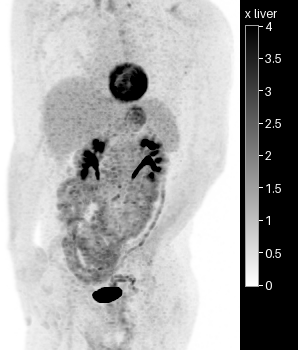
FDG PET maximum intensity projection (MIP), seen from 35° left of the front (left anterior oblique), from the shoulders to the upper thighs; darker means more uptake.
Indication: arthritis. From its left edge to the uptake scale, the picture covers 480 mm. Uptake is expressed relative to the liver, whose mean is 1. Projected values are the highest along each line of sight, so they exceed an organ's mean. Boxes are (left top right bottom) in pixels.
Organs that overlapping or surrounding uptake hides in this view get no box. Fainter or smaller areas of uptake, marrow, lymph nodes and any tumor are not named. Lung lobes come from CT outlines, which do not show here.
From top to bottom:
Heart: (81 53 147 109); peak above the display maximum of 4 x liver
Liver: (39 76 145 161); around 1.3 on the scale as projected
Spleen: (137 96 179 153); around 1.3 on the scale as projected
Left kidney: (130 129 170 193); peak above the display maximum of 4 x liver
Right kidney: (71 132 112 194); peak above the display maximum of 4 x liver
Bladder: (90 277 127 305); peak above the display maximum of 4 x liver
Focal uptake over the left lobe of the thyroid, at (106 0 115 12): up to 1.9 x liver. A focus of increased uptake lies over the right lobe of the thyroid, at (93 0 100 8); up to 1.9 x liver. A focus of increased uptake lies at the level of the lower neck or upper chest, 16 cm left of the midline, at (170 5 177 12); up to 1.8 x liver. There is a focus of increased uptake in the chest, near the midline (up to 1.8 x liver), at (117 29 126 36).
Further increased uptake at (73 235 126 269), (140 179 159 213), (96 205 107 233), (65 214 84 222), (90 272 101 282) and (104 231 117 236) (brightest of these: up to 2.9 x liver) lies outside the named organs, though on this projection it may overlap them.